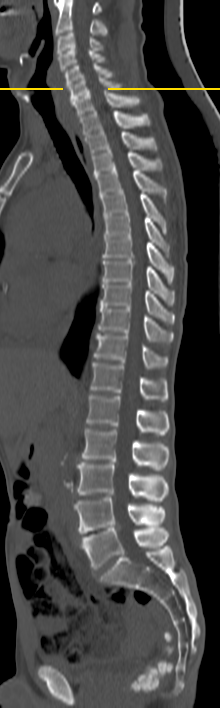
The yellow line on this side view shows where the following axial slice lies.
The line runs through the body of C6.
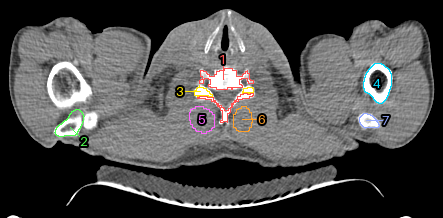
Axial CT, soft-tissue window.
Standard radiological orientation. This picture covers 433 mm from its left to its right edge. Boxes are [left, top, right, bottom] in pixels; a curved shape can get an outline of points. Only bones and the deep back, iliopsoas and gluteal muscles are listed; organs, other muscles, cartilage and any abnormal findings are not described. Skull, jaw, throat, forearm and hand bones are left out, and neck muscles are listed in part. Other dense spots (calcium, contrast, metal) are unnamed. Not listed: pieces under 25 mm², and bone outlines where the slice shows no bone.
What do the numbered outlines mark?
1: C6 vertebra
2: right scapula
3: C7 vertebra
4: left humerus
5: right deep back muscles (part)
6: left deep back muscles (part)
7: left scapula
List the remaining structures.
Right clavicle: [83, 113, 98, 128]
Right humerus: [47, 61, 90, 110]